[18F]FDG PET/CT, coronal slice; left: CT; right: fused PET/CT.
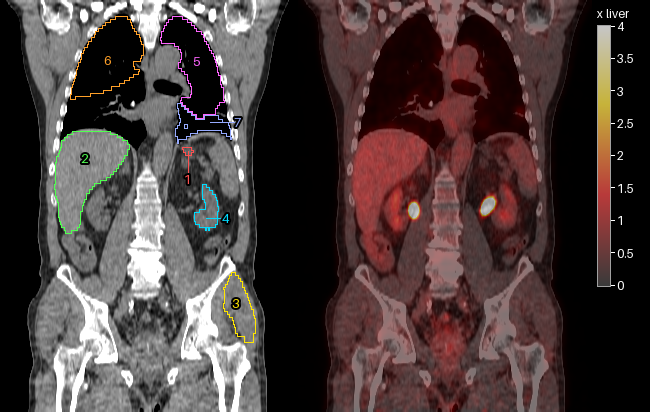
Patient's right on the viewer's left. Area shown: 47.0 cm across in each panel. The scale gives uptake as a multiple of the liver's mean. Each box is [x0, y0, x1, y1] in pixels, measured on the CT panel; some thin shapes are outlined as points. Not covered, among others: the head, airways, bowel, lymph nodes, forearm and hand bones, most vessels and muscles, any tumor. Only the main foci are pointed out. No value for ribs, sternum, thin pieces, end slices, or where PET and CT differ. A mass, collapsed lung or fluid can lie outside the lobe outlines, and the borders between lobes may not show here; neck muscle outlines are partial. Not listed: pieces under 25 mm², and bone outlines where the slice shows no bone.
The plane lies in the middle of the trunk.
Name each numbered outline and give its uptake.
1: stomach
2: liver, mean uptake on this slice 1.0 times the whole liver's mean
3: left gluteus medius, mean uptake 0.3 times the liver's
4: left kidney, mean uptake 0.8 times the liver's
5: left upper lobe, mean uptake 0.3 times the liver's
6: right upper lobe, mean uptake 0.2 times the liver's
7: left lower lobe, mean uptake 0.3 times the liver's
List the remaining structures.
Left adrenal gland: [181, 159, 187, 168]
Right adrenal gland: [119, 156, 130, 174]
Right kidney: [87, 190, 110, 230]; mean uptake 1.2 times the liver's
Right lower lobe: [61, 84, 146, 149] and [131, 72, 143, 99] and [124, 100, 127, 105]; mean uptake 0.3 times the liver's
Pancreas: [202, 169, 212, 180]
Spleen: [207, 134, 238, 196] and [191, 134, 201, 139]; mean uptake 0.6 times the liver's
Left atrium: [142, 103, 165, 121]; mean uptake 0.7 times the liver's
Aorta: [153, 131, 171, 177] and [155, 47, 179, 77]; mean uptake 0.7 times the liver's
Left iliac vein: [162, 293, 164, 296]
Right iliac vein: [122, 293, 127, 305]
Portal and splenic vein: [202, 162, 207, 168]
Pulmonary artery: [170, 72, 184, 83] and [185, 87, 187, 90]
Right gluteus medius: [36, 278, 67, 355]; mean uptake 0.4 times the liver's
Left gluteus minimus: [210, 290, 231, 339]; mean uptake 0.3 times the liver's
Right gluteus minimus: [60, 290, 84, 345]; mean uptake 0.4 times the liver's
Left iliopsoas: [164, 209, 217, 299]; mean uptake 0.2 times the liver's
Right iliopsoas: outline 126,197 130,197 132,221 130,239 127,243 127,261 124,277 113,293 110,302 102,302 101,299 95,299 94,296 89,296 88,292 80,289 74,280 73,272 76,272 81,281 89,281 90,278 99,277 101,256 103,255 111,225 114,224 114,218; mean uptake 0.3 times the liver's
Left ilium and acetabulum: outline 224,256 229,256 234,265 234,271 231,271 218,284 210,300 209,317 212,324 217,328 217,336 203,336 202,339 198,340 199,358 182,358 181,346 188,324 186,308 188,300 199,297 200,293 204,293 207,287 210,287 217,280; mean uptake 0.3 times the liver's
Left inferior pubic (ischiopubic) ramus and ischium: [167, 368, 176, 383]
Right ilium and acetabulum: outline 60,265 68,265 70,277 79,290 83,290 88,297 94,297 95,300 99,300 100,303 104,303 107,306 106,320 116,346 116,361 98,361 100,343 85,342 84,339 80,339 81,331 84,330 86,324 85,309 76,293 63,280 57,277 56,272; mean uptake 0.4 times the liver's
Right inferior pubic (ischiopubic) ramus and ischium: [122, 371, 132, 386]
Sacrum: [136, 293, 154, 299]
Left clavicle: [194, 6, 204, 11]
Right clavicle: [92, 3, 102, 11]
Left femur: [195, 331, 249, 411]; mean uptake 0.2 times the liver's
Right femur: [54, 337, 100, 411]; mean uptake 0.3 times the liver's
Left humerus: [224, 0, 255, 30]; mean uptake 0.1 times the liver's
Right humerus: [41, 0, 72, 30]; mean uptake 0.2 times the liver's
Left scapula: [209, 9, 215, 21] and [227, 28, 237, 33]
Right scapula: [81, 9, 87, 21] and [59, 31, 63, 33]
Vertebrae (parts of 10 levels): [130, 0, 141, 11] and [152, 0, 165, 15] and [139, 16, 159, 30] and [143, 31, 157, 46] and [147, 47, 151, 49] and [138, 169, 154, 180] and [135, 184, 160, 202] and [133, 206, 163, 227] and [133, 231, 162, 249] and [130, 250, 158, 267] and [131, 268, 161, 289]; mean uptake 0.5 times the liver's
Right ribs: [104, 3, 126, 18] and [131, 12, 138, 21] and [87, 28, 95, 36] and [75, 50, 80, 58] and [69, 72, 75, 80] and [65, 87, 70, 96] and [60, 106, 66, 114] and [56, 122, 62, 133] and [54, 140, 58, 152] and [50, 162, 53, 174] and [51, 194, 55, 205]
Left ribs: outline 170,3 178,3 181,9 184,9 185,12 189,12 190,16 194,16 195,21 190,21 189,18 185,18 184,15 181,15 180,11 176,11 175,8 172,8 and [160, 16, 165, 21] and [204, 31, 211, 40] and [216, 56, 221, 65] and [221, 75, 226, 83] and [224, 94, 229, 102] and [227, 112, 233, 121] and [231, 128, 237, 139] and [235, 147, 239, 158] and [239, 169, 242, 180] and [238, 203, 243, 214]
On PET there is increased uptake at [183, 197, 197, 214], in or next to the left kidney (peak over 4 x liver, where the scale ends).
Further areas of uptake in the abdomen or pelvis: [110, 203, 121, 217]; peak over 4 x liver, where the scale ends.